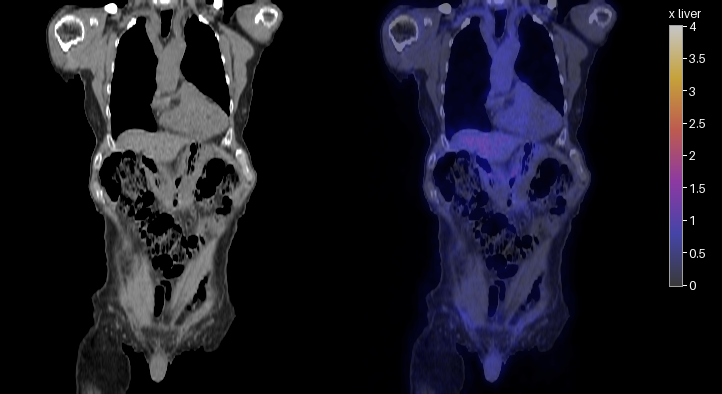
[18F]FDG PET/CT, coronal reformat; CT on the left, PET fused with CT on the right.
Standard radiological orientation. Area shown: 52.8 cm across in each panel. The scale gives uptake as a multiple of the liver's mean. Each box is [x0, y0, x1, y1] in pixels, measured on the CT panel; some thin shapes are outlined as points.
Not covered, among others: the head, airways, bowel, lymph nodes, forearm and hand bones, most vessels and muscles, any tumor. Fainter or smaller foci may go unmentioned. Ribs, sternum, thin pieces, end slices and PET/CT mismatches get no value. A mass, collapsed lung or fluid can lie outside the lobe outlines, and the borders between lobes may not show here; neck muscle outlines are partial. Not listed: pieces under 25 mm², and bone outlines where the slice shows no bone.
The plane lies in the front part of the trunk.
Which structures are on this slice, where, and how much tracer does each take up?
Liver, [118, 128, 190, 162], mean uptake on this slice 0.9 times the whole liver's mean. Right middle lobe, [111, 94, 155, 137], mean uptake 0.3 times the liver's. The left upper lobe is at [181, 19, 229, 112], mean uptake 0.2 times the liver's. Right upper lobe [111, 19, 157, 96]: mean uptake 0.2 times the liver's. Stomach, [148, 141, 211, 209], mean uptake 0.6 times the liver's. Myocardium: [201, 103, 228, 130]. The right atrium is at [151, 91, 164, 108]. Left ventricle at [210, 113, 222, 127]. The right ventricle is at [161, 84, 212, 137], mean uptake 0.7 times the liver's. Aorta, [156, 41, 185, 90], mean uptake 0.7 times the liver's. Pulmonary artery: [182, 81, 189, 87]. Left clavicle at [214, 0, 220, 5]. The right clavicle is at [106, 3, 116, 12]. The left humerus is at [255, 6, 276, 24], mean uptake 0.3 times the liver's. Right humerus, [55, 16, 83, 49], mean uptake 0.2 times the liver's. Right scapula: [91, 19, 97, 24]. Vertebra at [161, 0, 168, 2]. Right ribs at [128, 19, 135, 27] and [115, 41, 118, 46] and [111, 63, 113, 71] and [107, 84, 110, 93] and [106, 106, 110, 115] and [107, 134, 114, 146] and [95, 153, 100, 165]. Left ribs: [199, 16, 207, 24] and [215, 34, 218, 40] and [221, 56, 224, 62] and [226, 75, 229, 83] and [230, 100, 232, 112] and [224, 131, 231, 143].